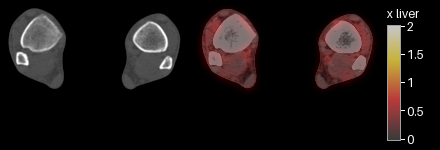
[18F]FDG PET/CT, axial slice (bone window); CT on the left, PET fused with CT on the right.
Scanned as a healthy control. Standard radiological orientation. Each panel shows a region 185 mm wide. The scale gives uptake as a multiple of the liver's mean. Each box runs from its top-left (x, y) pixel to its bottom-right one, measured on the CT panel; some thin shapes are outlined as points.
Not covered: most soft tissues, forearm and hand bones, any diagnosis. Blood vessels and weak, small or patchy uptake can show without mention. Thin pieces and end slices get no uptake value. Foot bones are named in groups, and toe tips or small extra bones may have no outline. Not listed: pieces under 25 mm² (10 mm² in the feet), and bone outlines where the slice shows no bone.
Lower legs.
[{"structure": "left fibula", "location": "(159, 55) to (172, 69)"}, {"structure": "right fibula", "location": "(15, 51) to (28, 65)"}, {"structure": "left tibia", "location": "(132, 20) to (168, 53)", "uptake": "about 0.1 x liver"}, {"structure": "right tibia", "location": "(20, 14) to (62, 53)", "uptake": "about 0.1 x liver"}]